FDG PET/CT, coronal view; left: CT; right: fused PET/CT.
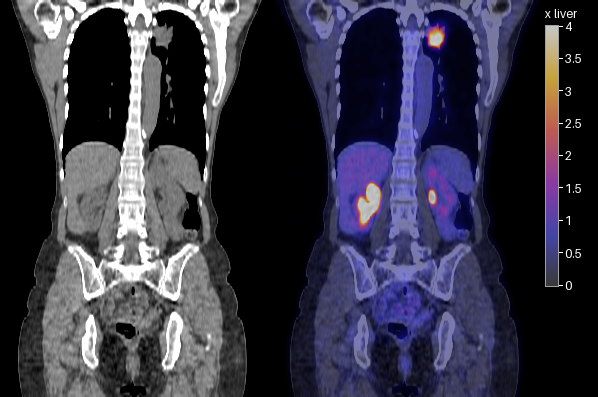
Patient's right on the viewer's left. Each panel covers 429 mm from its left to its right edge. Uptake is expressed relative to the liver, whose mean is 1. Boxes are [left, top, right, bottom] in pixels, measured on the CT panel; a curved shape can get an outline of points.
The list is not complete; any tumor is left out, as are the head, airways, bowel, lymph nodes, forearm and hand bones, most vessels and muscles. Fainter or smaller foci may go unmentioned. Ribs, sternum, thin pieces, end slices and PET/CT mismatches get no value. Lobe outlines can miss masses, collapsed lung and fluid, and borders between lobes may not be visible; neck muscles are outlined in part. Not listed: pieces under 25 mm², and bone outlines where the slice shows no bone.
The plane lies in the middle of the trunk.
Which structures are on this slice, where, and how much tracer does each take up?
The left kidney is at [152, 169, 184, 215], mean uptake 1.1 times the liver's. Right kidney at [82, 191, 97, 212] and [89, 216, 99, 230]. Liver [64, 144, 117, 233]: mean uptake on this slice 1.0 times the whole liver's mean. Left lower lobe [149, 72, 205, 174]: mean uptake 0.2 times the liver's. The right lower lobe is at [62, 63, 130, 158], mean uptake 0.2 times the liver's. Left upper lobe [151, 9, 205, 80]: mean uptake 0.2 times the liver's. Right upper lobe, [67, 9, 129, 77], mean uptake 0.2 times the liver's. Spleen [164, 147, 200, 193]: mean uptake 0.7 times the liver's. Stomach: [156, 150, 164, 158]. Aorta, [142, 56, 161, 137], mean uptake 0.7 times the liver's. Left deep back muscles: [146, 0, 156, 5]. The right deep back muscles are at [120, 0, 132, 2]. Left gluteus maximus [198, 294, 221, 333] and [196, 363, 214, 396]: mean uptake 0.3 times the liver's. Right gluteus maximus [44, 284, 70, 390]: mean uptake 0.3 times the liver's. The left gluteus medius is at [183, 256, 208, 312], mean uptake 0.3 times the liver's. Right gluteus medius, [56, 250, 80, 302], mean uptake 0.3 times the liver's. Left psoas, [145, 175, 165, 243], mean uptake 0.3 times the liver's. Right psoas, [99, 181, 116, 249], mean uptake 0.3 times the liver's. The left ilium is at [162, 244, 198, 299], mean uptake 0.5 times the liver's. The left hip bone is at [163, 313, 182, 368], mean uptake 0.4 times the liver's. The right ilium is at [68, 244, 102, 299], mean uptake 0.6 times the liver's. Right hip bone [82, 316, 97, 368]: mean uptake 0.4 times the liver's. Sacrum [98, 259, 164, 293]: mean uptake 0.5 times the liver's. The left clavicle is at [188, 0, 201, 8]. Right clavicle at [70, 0, 85, 12]. Left humerus [215, 0, 238, 21]: mean uptake 0.1 times the liver's. Right humerus [34, 0, 59, 27]: mean uptake 0.2 times the liver's. Left scapula, outline 203,0 208,0 208,5 212,9 216,9 216,15 228,22 225,28 224,47 225,83 223,84 219,102 216,105 214,105 213,100 218,87 217,47 215,31 210,24 209,16 201,15 201,3, mean uptake 0.4 times the liver's. Right scapula [45, 16, 62, 40] and [64, 6, 72, 21]: mean uptake 0.5 times the liver's. Vertebrae (parts of 17 levels), [134, 0, 145, 8] and [120, 3, 161, 18] and [129, 16, 134, 24] and [145, 16, 150, 24] and [131, 31, 147, 46] and [131, 44, 145, 58] and [131, 56, 143, 71] and [131, 69, 140, 80] and [130, 81, 140, 96] and [130, 97, 140, 112] and [127, 109, 140, 127] and [126, 128, 141, 143] and [122, 144, 142, 158] and [119, 163, 143, 180] and [118, 184, 144, 199] and [119, 203, 144, 221] and [117, 225, 146, 237] and [104, 244, 123, 255] and [139, 244, 158, 255], mean uptake 0.7 times the liver's. Right ribs: [107, 3, 118, 8] and [82, 9, 95, 18] and [124, 19, 128, 24] and [72, 22, 77, 30] and [67, 34, 72, 43] and [64, 50, 68, 58] and [63, 66, 67, 77] and [64, 84, 67, 96] and [65, 103, 67, 118] and [60, 134, 62, 149] and [60, 169, 63, 180]. Left ribs: outline 162,3 172,3 173,6 181,6 182,9 186,9 187,13 192,13 194,18 189,18 189,16 184,15 183,12 177,12 176,8 162,8 and [152, 19, 155, 24] and [196, 22, 201, 30] and [149, 31, 151, 37] and [201, 34, 206, 43] and [204, 50, 208, 58] and [206, 66, 209, 77] and [204, 84, 207, 96] and [204, 103, 205, 118] and [206, 134, 208, 149] and [204, 166, 206, 180].
On PET there is increased uptake at [156, 188, 164, 205], in or next to the left kidney (peak above 4 times the liver's mean, the top of the scale). Increased uptake in or close to the right kidney lies at [84, 181, 109, 227]; peak above 4 times the liver's mean, the top of the scale.
There is a focus of increased uptake in the left lung field, in or next to the left upper lobe (peak above 4 times the liver's mean, the top of the scale), at [155, 25, 173, 49].